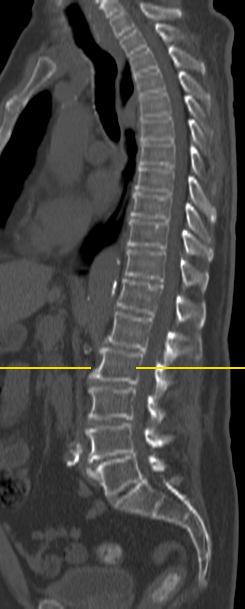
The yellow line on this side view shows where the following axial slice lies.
Level: L2.
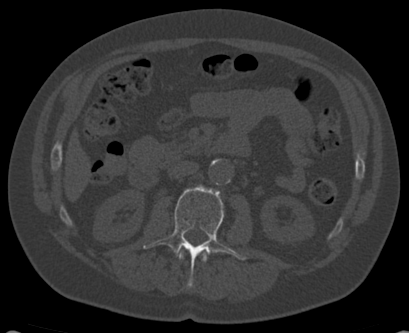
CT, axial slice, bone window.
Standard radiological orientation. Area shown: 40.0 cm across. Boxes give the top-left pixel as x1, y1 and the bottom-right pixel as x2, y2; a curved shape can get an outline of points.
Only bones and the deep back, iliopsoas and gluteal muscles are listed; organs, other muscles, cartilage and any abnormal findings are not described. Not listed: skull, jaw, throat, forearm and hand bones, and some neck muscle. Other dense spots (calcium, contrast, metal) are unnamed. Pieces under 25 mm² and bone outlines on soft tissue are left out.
Structures:
- L2: outline 199,184 219,192 223,203 223,219 215,230 215,240 245,259 225,251 207,253 203,249 195,255 190,286 187,284 192,271 192,255 185,246 181,246 177,253 165,243 144,246 169,237 175,231 178,198 184,190 196,188
- Left rib 10: x1=356 y1=154 x2=363 y2=177
- Left rib 11: x1=329 y1=217 x2=342 y2=237
- Right rib 10: x1=52 y1=141 x2=61 y2=168
- Right rib 11: x1=59 y1=204 x2=71 y2=225
- Left paraspinal muscles: x1=198 y1=257 x2=272 y2=299
- Right paraspinal muscles: x1=116 y1=250 x2=186 y2=293
- Left psoas muscle: x1=226 y1=197 x2=251 y2=243
- Right psoas muscle: x1=146 y1=198 x2=169 y2=237